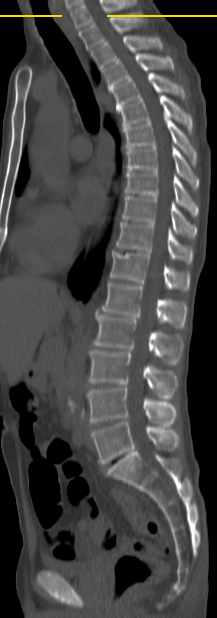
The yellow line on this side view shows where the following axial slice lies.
The line crosses the T1 vertebral body.
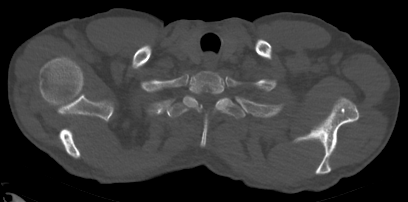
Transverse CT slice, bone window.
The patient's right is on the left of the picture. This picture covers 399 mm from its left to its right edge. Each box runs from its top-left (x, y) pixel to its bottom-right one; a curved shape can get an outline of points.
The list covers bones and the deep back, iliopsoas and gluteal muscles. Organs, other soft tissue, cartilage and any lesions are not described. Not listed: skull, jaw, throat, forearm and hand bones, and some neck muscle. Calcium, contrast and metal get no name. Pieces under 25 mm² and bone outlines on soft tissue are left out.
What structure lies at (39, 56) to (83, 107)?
Right humerus.
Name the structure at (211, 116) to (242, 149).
Left deep back muscles.
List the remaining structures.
Right scapula: (55, 93) to (113, 120) and (58, 129) to (79, 157)
Right 1st rib: (142, 76) to (188, 91)
Part of T2: (216, 98) to (245, 118) and (167, 103) to (185, 116) and (201, 122) to (206, 145) and (184, 96) to (195, 104)
Left 1st rib: (252, 79) to (276, 90) and (226, 78) to (237, 85)
Right deep back muscles: (170, 112) to (199, 143)
Left 2nd rib: (234, 97) to (282, 116)
Left scapula: outline (340, 97) (350, 100) (359, 115) (355, 121) (339, 127) (330, 170) (316, 173) (324, 154) (322, 146) (313, 140) (297, 139) (308, 134) (311, 125) (325, 117)
Right 2nd rib: (154, 99) to (173, 113)
T1 vertebra: (189, 71) to (224, 93) and (185, 101) to (201, 111) and (215, 104) to (223, 109)
Right clavicle: (131, 45) to (150, 70)
Left clavicle: (256, 39) to (272, 59)